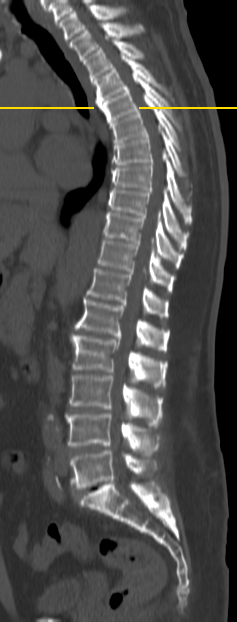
Sagittal CT along the spine; the yellow line, broken over the vertebra, marks the level of the next picture.
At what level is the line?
Level: T5.
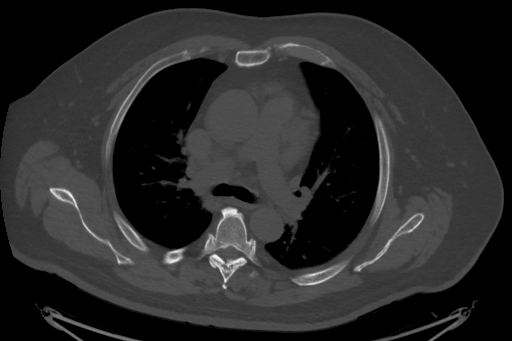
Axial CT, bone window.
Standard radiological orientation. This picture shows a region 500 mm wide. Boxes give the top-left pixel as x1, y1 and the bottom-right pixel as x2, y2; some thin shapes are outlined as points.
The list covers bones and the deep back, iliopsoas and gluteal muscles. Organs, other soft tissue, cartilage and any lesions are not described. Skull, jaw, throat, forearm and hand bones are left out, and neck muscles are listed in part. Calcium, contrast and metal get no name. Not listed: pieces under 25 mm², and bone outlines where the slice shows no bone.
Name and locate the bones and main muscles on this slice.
Anatomy:
- T5: x1=213 y1=207 x2=248 y2=252 and x1=209 y1=255 x2=245 y2=281
- Part of T6: x1=213 y1=255 x2=244 y2=266
- Left rib 3: x1=321 y1=57 x2=334 y2=66
- Left rib 4: x1=371 y1=118 x2=389 y2=223
- Left rib 5: x1=291 y1=264 x2=344 y2=284
- Left rib 6: x1=246 y1=245 x2=257 y2=262
- Right rib 3: outline 182,52 186,52 186,58 160,69 137,93 119,125 106,161 109,132 132,89 155,63
- Right rib 4: outline 116,217 136,233 147,248 146,251 134,246 126,238
- Right rib 5: x1=165 y1=248 x2=184 y2=263
- Right rib 6: x1=202 y1=242 x2=211 y2=254
- Sternum: x1=235 y1=49 x2=269 y2=67
- Left scapula: outline 417,213 421,213 423,218 411,232 396,237 372,263 359,270 355,269 374,258 397,229
- Right scapula: outline 52,187 70,191 91,231 107,240 132,262 119,263 110,247 85,228 77,210 54,197 50,192
- Left paraspinal muscles: x1=231 y1=271 x2=269 y2=295
- Right paraspinal muscles: x1=180 y1=264 x2=219 y2=288